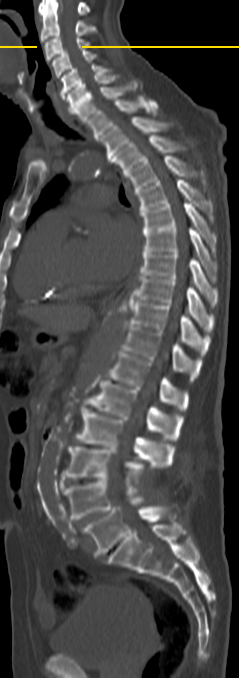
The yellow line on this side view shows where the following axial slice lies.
The line runs through the body of C3.
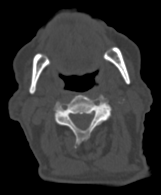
Axial CT, bone window.
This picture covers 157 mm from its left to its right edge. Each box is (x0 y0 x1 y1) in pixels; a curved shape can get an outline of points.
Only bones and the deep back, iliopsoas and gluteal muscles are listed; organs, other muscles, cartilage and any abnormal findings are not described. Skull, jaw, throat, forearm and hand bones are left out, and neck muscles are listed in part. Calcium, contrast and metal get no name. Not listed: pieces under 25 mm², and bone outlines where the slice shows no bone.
Structures:
C3 vertebra: (55 96 111 147)